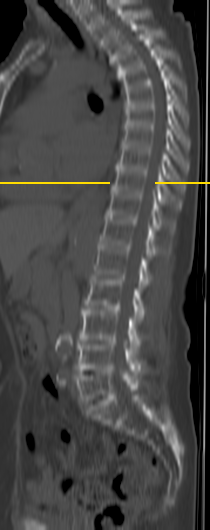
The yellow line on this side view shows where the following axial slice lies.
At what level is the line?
The line crosses the T10 vertebral body.
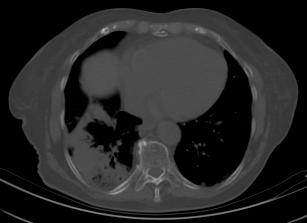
Transverse CT slice, bone window.
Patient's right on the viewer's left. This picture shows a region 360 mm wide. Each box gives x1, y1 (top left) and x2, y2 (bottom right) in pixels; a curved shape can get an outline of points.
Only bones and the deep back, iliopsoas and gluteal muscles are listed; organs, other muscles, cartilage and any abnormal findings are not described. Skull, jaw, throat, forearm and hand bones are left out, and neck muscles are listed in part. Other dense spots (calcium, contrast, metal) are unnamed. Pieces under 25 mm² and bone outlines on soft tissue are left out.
| Structure | Location |
|---|---|
| part of T9 | x1=155 y1=188 x2=159 y2=200 |
| T10 vertebra | x1=135 y1=141 x2=178 y2=190 |
| left 5th rib | x1=218 y1=38 x2=236 y2=58 |
| left 6th rib | x1=244 y1=66 x2=252 y2=78 |
| left 7th rib | x1=252 y1=87 x2=256 y2=100 |
| left 8th rib | x1=251 y1=120 x2=255 y2=135 |
| left 9th rib | x1=219 y1=164 x2=242 y2=188 |
| left 10th rib | x1=169 y1=164 x2=196 y2=188 |
| right 5th rib | x1=92 y1=28 x2=107 y2=40 |
| right 6th rib | x1=69 y1=52 x2=77 y2=64 |
| right 7th rib | x1=61 y1=77 x2=66 y2=90 |
| right 8th rib | x1=60 y1=111 x2=64 y2=128 |
| right 9th rib | x1=65 y1=154 x2=85 y2=184 |
| right 10th rib | outline 136,168 139,168 139,171 126,188 114,194 100,193 100,191 113,190 125,182 135,172 |
| sternum | x1=153 y1=27 x2=167 y2=36 |
| left deep back muscles | x1=161 y1=185 x2=197 y2=199 |
| right deep back muscles | x1=122 y1=187 x2=153 y2=200 |